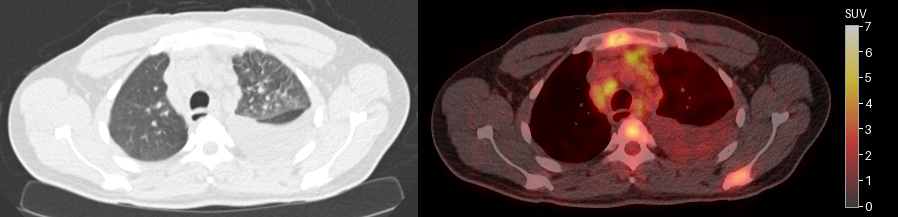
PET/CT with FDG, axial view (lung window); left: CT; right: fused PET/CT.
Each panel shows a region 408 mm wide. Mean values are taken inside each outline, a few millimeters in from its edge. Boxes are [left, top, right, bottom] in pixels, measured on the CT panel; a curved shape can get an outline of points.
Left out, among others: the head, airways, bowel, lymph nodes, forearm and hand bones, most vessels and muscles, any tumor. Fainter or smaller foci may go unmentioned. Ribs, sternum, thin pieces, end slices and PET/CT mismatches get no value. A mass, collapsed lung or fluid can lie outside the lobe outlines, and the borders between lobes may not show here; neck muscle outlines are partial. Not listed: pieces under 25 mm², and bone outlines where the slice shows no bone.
The slice passes through the chest.
Left upper lobe, [231, 50, 307, 106], SUVmean about 1.2. Right upper lobe [108, 53, 187, 160]: SUVmean about 0.6. Left deep back muscles, [214, 161, 249, 185], SUVmean about 0.8. The right deep back muscles are at [171, 162, 206, 185], SUVmean about 1.0. Left scapula outline 352,113 365,113 365,118 354,127 349,142 330,165 328,180 303,188 304,176 326,164 345,143 351,129: SUVmean about 2.7. Right scapula outline 63,126 69,128 74,147 88,162 107,173 123,176 130,187 105,187 101,173 85,162 66,138 56,136 56,130: SUVmean about 0.9. Sternum at [178, 28, 239, 48]. Vertebra, [180, 121, 233, 168], SUVmean about 2.6. Right ribs at [151, 38, 166, 54] and [108, 81, 120, 98] and [101, 124, 107, 143] and [184, 134, 194, 149] and [114, 158, 138, 171]. Left ribs at [250, 33, 266, 51] and [298, 70, 309, 86] and [315, 109, 321, 126] and [227, 137, 232, 146] and [296, 142, 314, 160].
Focal uptake in the chest, right of the midline, next to the right upper lobe, at [171, 78, 195, 107]: peak SUV 5.4 in this picture. A focus of increased uptake lies in the chest, near the midline, next to the sternum, at [203, 46, 230, 81]; peak SUV 5.0 in this picture. A focus of increased uptake lies in the sternum, at [187, 36, 202, 45]; peak SUV 4.8 in this picture. There is a focus of increased uptake in the chest, near the midline (peak SUV 3.8 in this picture), at [213, 99, 222, 116].